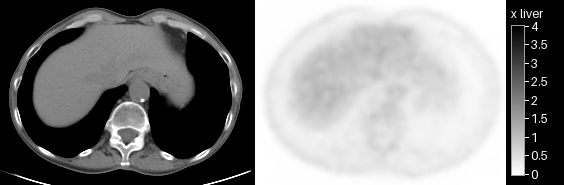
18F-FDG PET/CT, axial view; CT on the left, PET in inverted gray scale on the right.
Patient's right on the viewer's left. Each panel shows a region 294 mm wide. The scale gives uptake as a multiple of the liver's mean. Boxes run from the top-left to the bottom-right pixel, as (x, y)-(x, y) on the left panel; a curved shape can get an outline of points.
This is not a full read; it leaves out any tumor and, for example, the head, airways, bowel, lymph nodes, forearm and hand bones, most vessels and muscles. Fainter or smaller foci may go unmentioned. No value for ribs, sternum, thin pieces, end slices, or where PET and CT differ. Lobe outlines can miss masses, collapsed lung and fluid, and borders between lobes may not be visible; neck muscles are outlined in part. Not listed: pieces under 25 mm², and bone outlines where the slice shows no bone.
Level of the lung bases and upper abdomen.
| Structure | Location | Uptake |
|---|---|---|
| liver | (35, 25)-(178, 122) | here 0.9 times the whole liver's mean |
| left lower lobe | (149, 50)-(230, 157) | mean uptake 0.2 times the liver's |
| right lower lobe | outline (46, 41) (57, 45) (36, 66) (30, 86) (32, 112) (42, 125) (54, 130) (75, 126) (90, 115) (108, 91) (125, 87) (109, 110) (95, 143) (72, 156) (62, 156) (36, 143) (24, 127) (19, 113) (18, 90) (24, 71) (30, 59) | mean uptake 0.3 times the liver's |
| right middle lobe | (47, 28)-(80, 44) | - |
| left upper lobe | (187, 34)-(213, 54) | - |
| stomach | (141, 71)-(177, 86) | - |
| aorta | (129, 82)-(149, 99) | mean uptake 0.8 times the liver's |
| inferior vena cava | (99, 73)-(118, 86) | mean uptake 0.7 times the liver's |
| left deep back muscles | (131, 150)-(171, 169) | mean uptake 0.3 times the liver's |
| right deep back muscles | (81, 150)-(119, 166) | mean uptake 0.3 times the liver's |
| vertebrae (parts of two levels) | (107, 102)-(148, 144) and (110, 141)-(141, 164) | mean uptake 0.7 times the liver's |
| right ribs | (27, 46)-(39, 57) and (14, 77)-(21, 89) and (15, 109)-(21, 125) and (39, 148)-(53, 157) and (80, 149)-(91, 155) | - |
| left ribs | (220, 52)-(230, 65) and (230, 82)-(236, 95) and (225, 112)-(231, 128) and (192, 150)-(208, 160) and (160, 152)-(172, 159) | - |